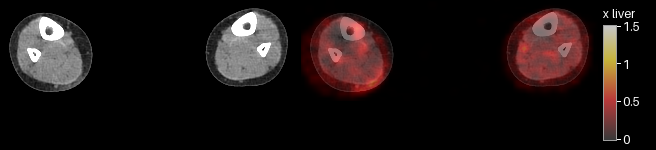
FDG PET/CT, axial slice; left: CT; right: fused PET/CT.
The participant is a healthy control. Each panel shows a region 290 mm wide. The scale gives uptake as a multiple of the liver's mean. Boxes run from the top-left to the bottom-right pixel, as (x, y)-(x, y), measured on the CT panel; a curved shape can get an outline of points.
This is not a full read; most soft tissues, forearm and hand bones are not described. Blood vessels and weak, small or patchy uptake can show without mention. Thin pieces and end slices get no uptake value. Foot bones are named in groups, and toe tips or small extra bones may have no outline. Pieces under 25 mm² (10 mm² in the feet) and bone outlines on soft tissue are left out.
The slice passes through the lower legs.
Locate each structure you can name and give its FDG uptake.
The left fibula is at (257, 42)-(270, 56). The right fibula is at (27, 48)-(40, 61). Left tibia, (231, 12)-(256, 36), mean uptake 0.1 times the liver's. Right tibia (39, 17)-(63, 40): mean uptake 0.4 times the liver's.